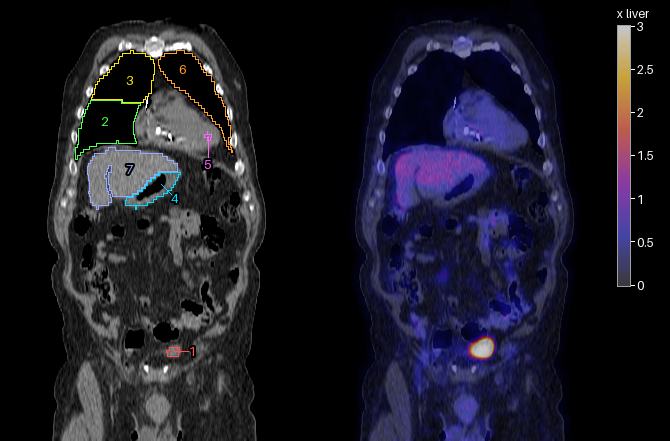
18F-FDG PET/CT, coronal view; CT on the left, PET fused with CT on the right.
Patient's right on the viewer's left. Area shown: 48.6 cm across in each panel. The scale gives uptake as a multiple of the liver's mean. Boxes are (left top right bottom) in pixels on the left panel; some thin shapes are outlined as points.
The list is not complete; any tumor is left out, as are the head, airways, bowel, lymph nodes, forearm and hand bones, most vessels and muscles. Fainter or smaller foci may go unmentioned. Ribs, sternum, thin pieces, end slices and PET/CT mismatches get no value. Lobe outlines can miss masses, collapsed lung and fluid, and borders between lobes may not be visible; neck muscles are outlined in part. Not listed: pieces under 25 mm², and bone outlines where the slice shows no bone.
The plane lies in the front part of the trunk.
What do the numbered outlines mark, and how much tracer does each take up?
1: urinary bladder, peak above 3 times the liver's mean, the top of the scale
2: right middle lobe, mean uptake 0.1 times the liver's
3: right upper lobe, mean uptake 0.1 times the liver's
4: stomach, mean uptake 0.5 times the liver's
5: left ventricle
6: left upper lobe, mean uptake 0.1 times the liver's
7: liver, mean uptake on this slice 0.8 times the whole liver's mean
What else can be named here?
Myocardium: (190 119 219 149)
Right atrium: (133 113 150 140); mean uptake 0.6 times the liver's
Right ventricle: (149 97 203 152); mean uptake 0.6 times the liver's
Sternum: (145 38 165 58)
Right ribs: (100 66 107 74) and (86 88 92 96) and (78 109 83 118) and (72 131 77 143) and (70 160 76 171)
Left ribs: (181 44 190 49) and (204 66 211 74) and (216 84 222 93) and (227 109 231 121) and (229 134 236 146) and (236 160 243 171)
Increased uptake in or close to the urinary bladder lies at (163 338 185 356); peak above 3 times the liver's mean, the top of the scale.